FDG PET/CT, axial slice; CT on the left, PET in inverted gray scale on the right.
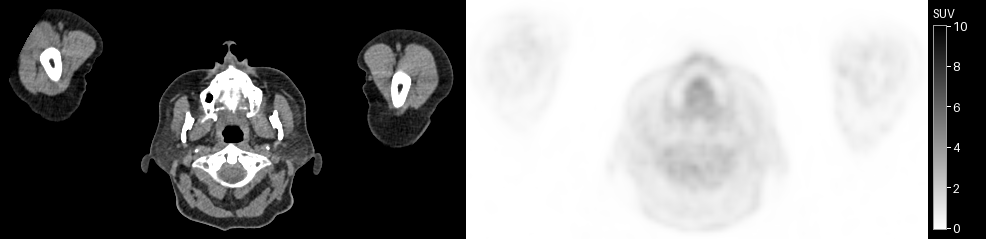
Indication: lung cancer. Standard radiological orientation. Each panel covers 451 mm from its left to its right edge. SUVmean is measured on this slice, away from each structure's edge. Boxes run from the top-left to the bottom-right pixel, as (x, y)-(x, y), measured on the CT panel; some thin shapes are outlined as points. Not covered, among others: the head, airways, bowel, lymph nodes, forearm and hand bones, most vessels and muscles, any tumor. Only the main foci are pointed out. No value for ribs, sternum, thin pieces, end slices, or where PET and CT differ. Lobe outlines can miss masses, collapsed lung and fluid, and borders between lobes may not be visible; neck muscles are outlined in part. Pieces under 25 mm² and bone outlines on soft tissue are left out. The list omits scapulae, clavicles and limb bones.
Level of the upper cervical spine.
Cervical vertebrae (parts of two levels) outline (229, 145) (265, 157) (270, 164) (258, 168) (245, 184) (234, 187) (223, 185) (204, 168) (192, 165) (195, 160) (211, 156) and (228, 152)-(236, 162): SUVmean 2.0.